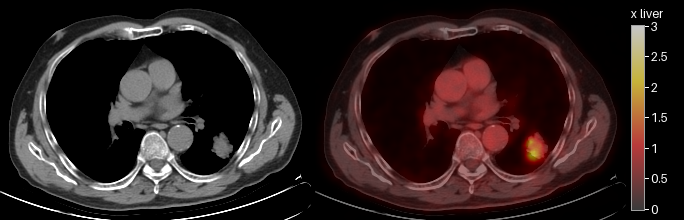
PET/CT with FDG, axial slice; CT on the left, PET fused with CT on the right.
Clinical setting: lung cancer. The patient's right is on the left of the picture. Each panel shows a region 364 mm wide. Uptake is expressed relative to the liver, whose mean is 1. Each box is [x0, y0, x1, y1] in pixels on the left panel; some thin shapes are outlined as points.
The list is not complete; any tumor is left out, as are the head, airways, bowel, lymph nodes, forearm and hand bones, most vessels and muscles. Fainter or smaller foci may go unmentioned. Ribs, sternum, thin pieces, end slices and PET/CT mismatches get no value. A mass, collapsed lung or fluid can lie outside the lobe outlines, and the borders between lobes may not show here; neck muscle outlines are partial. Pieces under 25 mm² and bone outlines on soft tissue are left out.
Thoracic level.
| Structure | Location | Uptake |
|---|---|---|
| left lower lobe | [181, 105, 251, 173] | mean uptake 0.3 times the liver's |
| right lower lobe | [53, 119, 143, 181] | mean uptake 0.2 times the liver's |
| right middle lobe | [89, 103, 110, 120] | - |
| left upper lobe | [145, 31, 253, 117] | mean uptake 0.2 times the liver's |
| right upper lobe | [47, 40, 142, 130] | mean uptake 0.1 times the liver's |
| aorta | [120, 71, 151, 100] and [167, 125, 193, 150] | mean uptake 0.8 times the liver's |
| pulmonary artery | [148, 60, 174, 90] and [111, 106, 147, 122] | mean uptake 0.8 times the liver's |
| left deep back muscles | [161, 177, 192, 194] | mean uptake 0.4 times the liver's |
| right deep back muscles | [127, 178, 152, 195] | mean uptake 0.3 times the liver's |
| left scapula | outline 276,119 280,119 279,127 263,142 260,150 256,154 240,165 244,159 259,148 261,142 270,134 272,123 | - |
| right scapula | outline 30,143 40,150 44,159 53,163 63,175 75,182 66,180 57,173 56,169 50,163 33,154 29,149 | - |
| sternum | [130, 26, 162, 38] | - |
| vertebrae (parts of three levels) | [141, 132, 170, 161] and [144, 165, 152, 170] and [162, 165, 169, 170] and [144, 169, 171, 183] and [154, 184, 157, 192] | - |
| right ribs | [50, 49, 70, 75] and [40, 95, 45, 118] and [46, 132, 56, 148] and [61, 156, 77, 177] and outline 141,164 141,167 128,184 114,189 97,188 101,184 121,180 | - |
| left ribs | [238, 53, 250, 73] and [253, 88, 259, 102] and [249, 116, 257, 130] and [236, 140, 248, 160] and outline 171,162 192,174 198,176 214,176 212,177 213,179 210,181 193,181 188,179 172,166 | - |
There is a focus of increased uptake in the left lung field, in or next to the left lower lobe (peak uptake 2.3 times the liver's mean), at [211, 138, 225, 160].